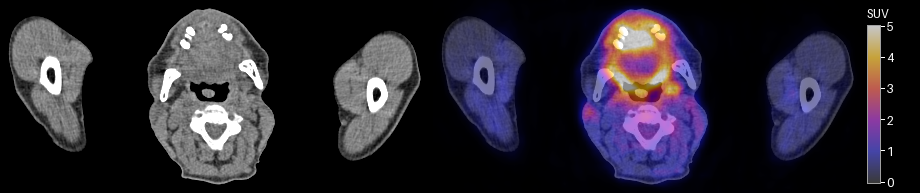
18F-FDG PET/CT, transverse slice; left: CT; right: fused PET/CT.
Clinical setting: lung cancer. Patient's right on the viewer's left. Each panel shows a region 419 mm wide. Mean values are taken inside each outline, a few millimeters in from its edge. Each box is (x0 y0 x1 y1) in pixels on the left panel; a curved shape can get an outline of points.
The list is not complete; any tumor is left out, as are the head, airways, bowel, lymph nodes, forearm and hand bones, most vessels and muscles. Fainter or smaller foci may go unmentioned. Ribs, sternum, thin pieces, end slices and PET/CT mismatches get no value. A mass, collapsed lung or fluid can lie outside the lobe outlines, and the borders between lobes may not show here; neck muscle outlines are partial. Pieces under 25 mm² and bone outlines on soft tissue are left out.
Level of the middle cervical spine.
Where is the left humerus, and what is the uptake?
At (367 76 387 112); SUVmean 0.4.
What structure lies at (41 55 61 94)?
Right humerus, SUVmean 0.4.
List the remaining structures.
Cervical vertebra: (191 105 241 149); SUVmean 2.1
An area of increased uptake lies at the level of the middle of the neck, over 4 cm in front of the spine, near the midline, covering (171 15 247 105); peak above SUV 5, the top of the scale.